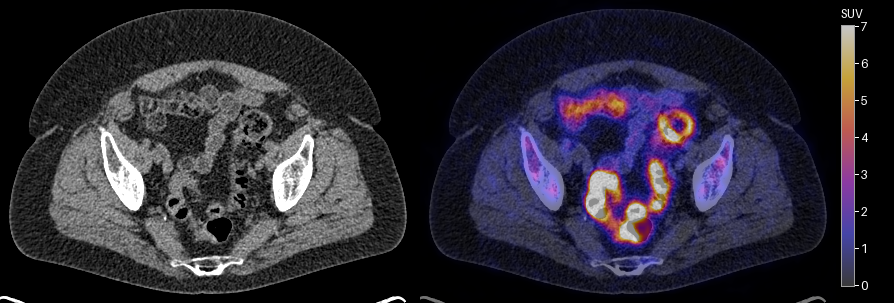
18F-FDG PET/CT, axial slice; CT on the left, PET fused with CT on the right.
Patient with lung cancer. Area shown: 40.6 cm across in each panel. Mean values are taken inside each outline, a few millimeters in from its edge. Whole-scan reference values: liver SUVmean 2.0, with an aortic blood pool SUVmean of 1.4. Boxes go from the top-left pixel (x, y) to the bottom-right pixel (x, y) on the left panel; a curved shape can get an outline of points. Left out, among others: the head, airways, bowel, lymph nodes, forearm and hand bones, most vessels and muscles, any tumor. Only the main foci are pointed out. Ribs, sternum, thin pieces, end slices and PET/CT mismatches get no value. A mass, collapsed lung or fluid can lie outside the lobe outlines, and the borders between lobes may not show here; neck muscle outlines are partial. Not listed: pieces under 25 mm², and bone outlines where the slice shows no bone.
The slice passes through the pelvis.
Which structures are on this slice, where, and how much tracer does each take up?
Anatomy and uptake:
- Left external iliac artery: (265, 141) to (274, 149)
- Right external iliac artery: (142, 139) to (150, 146)
- Left external iliac vein: (255, 156) to (264, 169)
- Right external iliac vein: (150, 148) to (161, 163)
- Left gluteus maximus: outline (362, 207) (369, 213) (369, 223) (355, 234) (299, 250) (272, 266) (248, 267) (251, 259) (287, 231) (327, 221); SUVmean about 0.3
- Right gluteus maximus: outline (54, 205) (132, 231) (160, 251) (169, 269) (155, 269) (117, 250) (67, 234) (54, 221); SUVmean about 0.3
- Left gluteus medius: (292, 141) to (364, 224); SUVmean about 0.5
- Right gluteus medius: outline (74, 141) (83, 142) (81, 175) (84, 181) (103, 202) (104, 209) (118, 214) (124, 221) (114, 220) (103, 212) (64, 206) (54, 198) (54, 181) (62, 156); SUVmean about 0.7
- Left gluteus minimus: (301, 139) to (331, 204); SUVmean about 0.5
- Right gluteus minimus: outline (90, 134) (97, 138) (101, 170) (120, 204) (102, 197) (88, 178) (85, 141); SUVmean about 0.5
- Left iliopsoas: outline (307, 122) (314, 127) (301, 139) (294, 152) (277, 166) (267, 166) (265, 153) (268, 148); SUVmean about 0.6
- Right iliopsoas: (107, 124) to (149, 170); SUVmean about 0.7
- Left ilium: (273, 134) to (312, 210); SUVmean about 1.6
- Right ilium: (101, 128) to (143, 210); SUVmean about 1.8
- Sacrum: (171, 256) to (243, 275); SUVmean about 0.8
There is increased uptake outside the named organs at (146, 99) to (181, 116) and (187, 96) to (204, 114) (highest among them: peak SUV 5.7 in this picture). Uptake is also increased at (165, 159) to (250, 243) and (238, 111) to (273, 143) (highest among them: peak over SUV 7, where the scale ends).